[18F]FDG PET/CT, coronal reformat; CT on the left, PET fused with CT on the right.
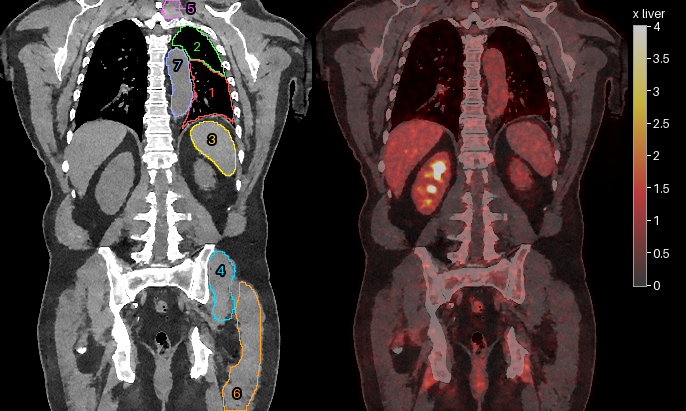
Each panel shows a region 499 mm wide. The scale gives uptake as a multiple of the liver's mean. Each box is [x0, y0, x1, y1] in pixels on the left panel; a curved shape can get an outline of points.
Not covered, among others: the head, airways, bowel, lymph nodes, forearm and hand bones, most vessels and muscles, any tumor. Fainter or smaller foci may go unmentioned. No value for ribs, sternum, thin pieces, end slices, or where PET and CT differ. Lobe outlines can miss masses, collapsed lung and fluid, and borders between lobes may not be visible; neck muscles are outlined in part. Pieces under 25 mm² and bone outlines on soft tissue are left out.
The plane lies in the back part of the trunk.
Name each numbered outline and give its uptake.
1: lower lobe of the left lung, about 0.3 x liver
2: upper lobe of the left lung, about 0.2 x liver
3: spleen, about 0.8 x liver
4: left gluteus medius, about 0.2 x liver
5: left paraspinal muscles, about 0.3 x liver
6: left gluteus maximus, about 0.2 x liver
7: aorta, about 0.8 x liver
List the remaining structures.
Left kidney: [194, 159, 214, 186]
Right kidney: [94, 151, 134, 214]; about 2.5 x liver
Liver: [68, 120, 125, 194]; here 1.1 times the whole liver's mean
Lower lobe of the right lung: [75, 57, 146, 136]; about 0.3 x liver
Middle lobe of the right lung: [77, 81, 107, 108]; about 0.2 x liver
Upper lobe of the right lung: [83, 19, 146, 85]; about 0.2 x liver
Right paraspinal muscles: [136, 0, 154, 18]; about 0.4 x liver
Right gluteus maximus: [57, 289, 95, 410]; about 0.3 x liver
Right gluteus medius: [75, 252, 104, 313]; about 0.2 x liver
Right psoas muscle: [127, 171, 146, 215]; about 0.1 x liver
Left iliac bone: [190, 244, 213, 303]; about 0.6 x liver
Left pelvic bone: [191, 327, 210, 378]; about 0.5 x liver
Right iliac bone and ischium: outline 100,245 108,247 116,263 120,266 123,289 129,299 118,309 118,316 128,336 128,364 134,374 132,381 118,378 112,358 112,354 117,348 116,340 112,334 115,316 109,306 110,282 107,276 107,265 105,264 104,256 98,251; about 0.5 x liver
Sacrum: [122, 257, 195, 299]; about 0.6 x liver
Right femur: [79, 349, 83, 351]
Left scapula: outline 236,1 238,1 237,8 229,16 229,20 242,34 248,53 254,55 258,61 256,79 253,79 250,71 250,66 245,56 243,39 238,34 238,31 223,16 215,15 207,8 207,5 209,5 211,9 226,10; about 0.4 x liver
Right scapula: outline 77,0 84,0 88,4 92,4 93,2 102,0 99,4 91,5 89,8 86,8 76,16 71,30 67,36 66,56 60,70 60,79 58,79 55,69 54,57 58,47 62,47 65,45 66,35 70,24 74,17 81,10 81,5; about 0.4 x liver
Vertebrae (parts of 17 levels): [155, 1, 160, 6] and [152, 12, 163, 19] and [161, 16, 178, 26] and [144, 20, 153, 26] and [147, 35, 167, 49] and [147, 50, 165, 63] and [149, 65, 164, 75] and [147, 76, 164, 86] and [146, 89, 167, 101] and [145, 102, 168, 115] and [143, 117, 170, 131] and [145, 134, 172, 149] and [147, 151, 172, 166] and [149, 170, 154, 181] and [166, 170, 171, 180] and [166, 190, 179, 206] and [146, 191, 155, 203] and [135, 206, 155, 224] and [166, 206, 190, 226] and [131, 226, 153, 244] and [168, 226, 181, 246] and [168, 241, 187, 259] and [131, 242, 151, 261]; about 0.6 x liver
Right ribs: [131, 17, 142, 25] and [93, 25, 102, 35] and [146, 36, 148, 43] and [86, 41, 93, 50] and [82, 57, 88, 66] and [77, 74, 83, 84] and [74, 90, 79, 99] and [70, 109, 74, 119] and [68, 131, 71, 143] and [63, 161, 67, 171] and [71, 191, 74, 196]
Left ribs: outline 180,19 190,21 195,25 208,27 215,35 215,39 208,31 197,28 196,26 177,25 177,21 and [166, 35, 170, 41] and [216, 45, 224, 54] and [222, 61, 229, 69] and [227, 77, 234, 85] and [230, 92, 237, 99] and [235, 107, 239, 116] and [235, 125, 240, 138] and [238, 150, 243, 163] and [174, 154, 176, 161] and [236, 180, 239, 190]
Increased uptake in or close to the right kidney lies at [108, 160, 129, 181], [108, 200, 115, 204] and [110, 185, 120, 193]; highest among them: peak above the display maximum of 4 x liver.